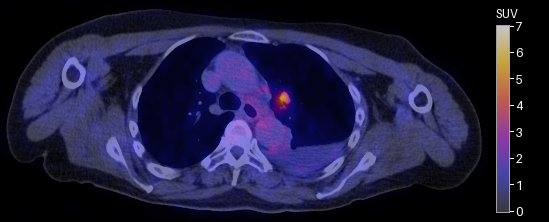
PET/CT with FDG, transverse slice; fused image.
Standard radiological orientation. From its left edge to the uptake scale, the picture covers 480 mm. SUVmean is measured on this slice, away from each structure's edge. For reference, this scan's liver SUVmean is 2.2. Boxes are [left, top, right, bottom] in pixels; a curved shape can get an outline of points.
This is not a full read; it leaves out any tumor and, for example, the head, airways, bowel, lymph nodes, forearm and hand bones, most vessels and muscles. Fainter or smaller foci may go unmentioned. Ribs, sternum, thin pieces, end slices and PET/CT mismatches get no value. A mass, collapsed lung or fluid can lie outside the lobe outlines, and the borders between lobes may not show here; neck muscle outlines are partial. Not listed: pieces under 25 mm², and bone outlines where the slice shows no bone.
Thoracic level.
Anatomy and uptake:
- Right lower lobe: [157, 128, 223, 167]; SUVmean 0.7, well below the liver
- Left upper lobe: [244, 43, 353, 147]; SUVmean 0.5, well below the liver
- Right upper lobe: [138, 39, 231, 158]; SUVmean 0.5, well below the liver
- Aorta: [215, 51, 257, 93] and [255, 114, 287, 147]; SUVmean 1.8, below the liver
- Left deep back muscles: [240, 166, 273, 187]; SUVmean 1.1
- Right deep back muscles: [201, 166, 230, 185]; SUVmean 0.8
- Left humerus: [409, 85, 431, 112]; SUVmean 0.8
- Right humerus: [62, 57, 84, 88]; SUVmean 1.0
- Left scapula: outline 369,151 374,155 374,160 366,169 349,176 338,190 322,197 318,196 319,193 323,194 335,189
- Right scapula: outline 111,136 115,138 130,174 140,183 150,186 149,191 129,179 123,170 124,165 109,154 107,142
- Sternum: [231, 30, 266, 42]
- Vertebrae (parts of two levels): [228, 120, 251, 138] and outline 231,126 232,131 248,139 248,150 265,166 265,171 248,162 234,165 226,161 211,170 206,168 209,160 226,148 226,128 and [232, 168, 239, 184]; SUVmean 1.2
- Right ribs: [163, 37, 193, 58] and [134, 86, 140, 107] and [131, 122, 137, 136] and [215, 139, 223, 152] and [134, 142, 143, 156] and [201, 155, 214, 165] and [147, 163, 177, 178]
- Left ribs: [308, 46, 328, 62] and [349, 85, 359, 102] and [355, 109, 364, 125] and [349, 131, 357, 148] and [251, 141, 273, 171] and [318, 157, 342, 178]
A focus of increased uptake lies in the left lung field, in or next to the left upper lobe, at [275, 92, 288, 108]; peak SUV 5.2 in this picture.